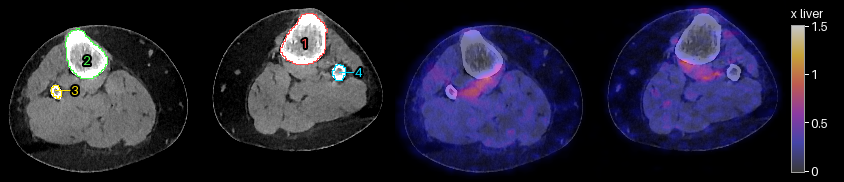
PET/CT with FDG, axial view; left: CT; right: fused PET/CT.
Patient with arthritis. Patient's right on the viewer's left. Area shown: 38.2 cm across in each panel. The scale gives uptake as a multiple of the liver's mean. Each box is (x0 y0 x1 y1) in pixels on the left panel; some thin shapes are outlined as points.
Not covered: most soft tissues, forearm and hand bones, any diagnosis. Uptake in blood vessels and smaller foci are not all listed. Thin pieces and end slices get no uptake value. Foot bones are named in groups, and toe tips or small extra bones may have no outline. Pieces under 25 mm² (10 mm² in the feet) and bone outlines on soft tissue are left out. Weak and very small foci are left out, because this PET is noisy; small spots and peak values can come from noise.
Lower legs.
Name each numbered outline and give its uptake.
1: left tibia, mean uptake 0.1 times the liver's
2: right tibia, mean uptake 0.1 times the liver's
3: right fibula
4: left fibula